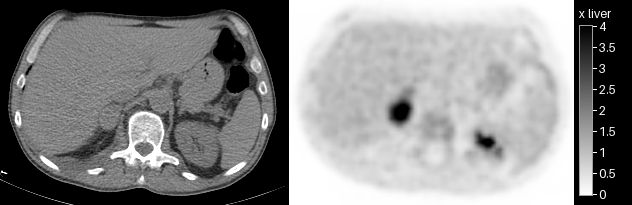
18F-FDG PET/CT, axial slice; CT on the left, PET in inverted gray scale on the right.
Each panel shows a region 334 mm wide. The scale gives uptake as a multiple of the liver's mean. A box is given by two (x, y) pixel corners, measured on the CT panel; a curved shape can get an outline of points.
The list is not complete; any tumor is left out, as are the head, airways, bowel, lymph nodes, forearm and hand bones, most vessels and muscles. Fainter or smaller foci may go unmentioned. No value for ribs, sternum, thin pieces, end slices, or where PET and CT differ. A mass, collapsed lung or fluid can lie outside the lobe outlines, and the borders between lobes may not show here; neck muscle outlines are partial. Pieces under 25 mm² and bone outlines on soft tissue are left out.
The slice passes through the abdomen.
Structures:
Left adrenal gland: (178, 101)-(190, 114)
Right adrenal gland: (115, 104)-(122, 114)
Left kidney: (175, 122)-(215, 167); mean uptake 1.7 times the liver's
Liver: (23, 19)-(215, 151); here 1.0 times the whole liver's mean outside the focus
Spleen: (209, 90)-(260, 168); mean uptake 1.0 times the liver's
Stomach: (182, 58)-(223, 108); mean uptake 1.3 times the liver's
Aorta: (149, 90)-(171, 111); mean uptake 1.0 times the liver's
Inferior vena cava: (115, 87)-(139, 102)
Left deep back muscles: (147, 166)-(195, 189); mean uptake 0.6 times the liver's
Right deep back muscles: (94, 163)-(137, 185); mean uptake 0.5 times the liver's
Vertebra: (111, 112)-(177, 167); mean uptake 1.4 times the liver's
Right ribs: (17, 76)-(24, 87) and (15, 111)-(20, 125) and (40, 156)-(57, 168) and (88, 168)-(102, 173)
Left ribs: (259, 82)-(266, 93) and (262, 114)-(267, 128) and (226, 162)-(245, 174) and (183, 173)-(196, 179)
On PET there is increased uptake at (186, 131)-(212, 155), in or next to the left kidney (peak above 4 times the liver's mean, the top of the scale).
Focal uptake at the edge of the liver, at (99, 96)-(123, 125): peak above 4 times the liver's mean, the top of the scale.